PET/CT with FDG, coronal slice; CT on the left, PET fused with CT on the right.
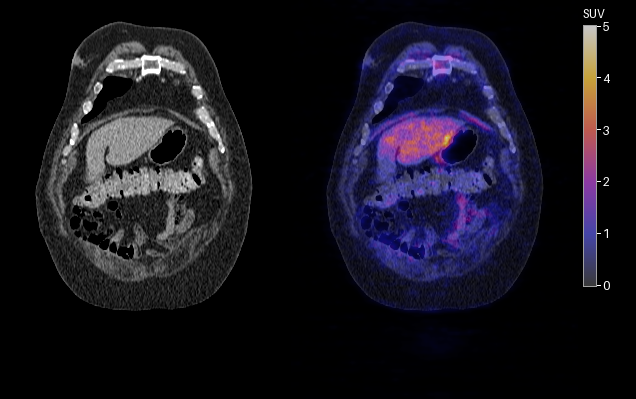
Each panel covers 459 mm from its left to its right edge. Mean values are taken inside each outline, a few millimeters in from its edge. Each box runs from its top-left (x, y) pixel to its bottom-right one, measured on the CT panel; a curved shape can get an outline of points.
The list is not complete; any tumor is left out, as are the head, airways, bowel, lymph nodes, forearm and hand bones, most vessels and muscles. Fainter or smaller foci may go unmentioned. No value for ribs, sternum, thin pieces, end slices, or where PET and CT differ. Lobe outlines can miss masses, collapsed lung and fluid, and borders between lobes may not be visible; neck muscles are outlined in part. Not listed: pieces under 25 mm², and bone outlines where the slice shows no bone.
The plane lies in the front part of the trunk.
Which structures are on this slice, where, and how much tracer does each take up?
Liver, (86, 118) to (173, 181), SUVmean 2.1. The right middle lobe is at outline (107, 79) (129, 81) (129, 85) (121, 95) (108, 98) (101, 110) (90, 119) (82, 121) (93, 110) (94, 103), SUVmean 0.2. The stomach is at (148, 126) to (186, 164), SUVmean 0.5; in or next to it: peak SUV 4.6 in this picture. The sternum is at (140, 54) to (160, 76). The right rib is at (83, 103) to (86, 113).